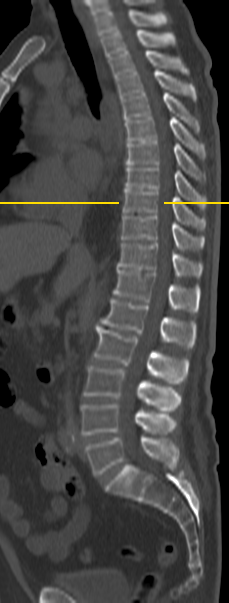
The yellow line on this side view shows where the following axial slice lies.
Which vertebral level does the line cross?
The slice is at T9.
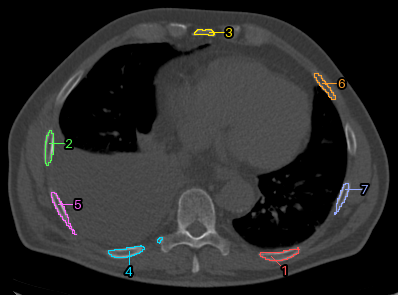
Transverse CT slice, bone window.
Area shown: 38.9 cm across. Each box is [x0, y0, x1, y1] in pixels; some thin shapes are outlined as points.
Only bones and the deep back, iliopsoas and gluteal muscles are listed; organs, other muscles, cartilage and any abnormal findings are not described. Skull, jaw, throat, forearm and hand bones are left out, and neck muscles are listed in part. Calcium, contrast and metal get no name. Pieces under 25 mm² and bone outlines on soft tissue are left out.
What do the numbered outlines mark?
1: left 9th rib
2: right 7th rib
3: sternum
4: right 9th rib
5: right 8th rib
6: left 6th rib
7: left 8th rib
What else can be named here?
Part of T8: [192, 255, 198, 273]
T9 vertebra: [162, 189, 228, 254]
Left 7th rib: [345, 124, 355, 154]
Right 6th rib: [55, 72, 81, 103]
Left deep back muscles: [200, 249, 253, 271]
Right deep back muscles: [142, 247, 190, 269]